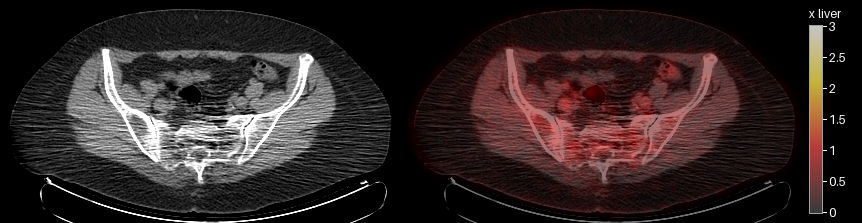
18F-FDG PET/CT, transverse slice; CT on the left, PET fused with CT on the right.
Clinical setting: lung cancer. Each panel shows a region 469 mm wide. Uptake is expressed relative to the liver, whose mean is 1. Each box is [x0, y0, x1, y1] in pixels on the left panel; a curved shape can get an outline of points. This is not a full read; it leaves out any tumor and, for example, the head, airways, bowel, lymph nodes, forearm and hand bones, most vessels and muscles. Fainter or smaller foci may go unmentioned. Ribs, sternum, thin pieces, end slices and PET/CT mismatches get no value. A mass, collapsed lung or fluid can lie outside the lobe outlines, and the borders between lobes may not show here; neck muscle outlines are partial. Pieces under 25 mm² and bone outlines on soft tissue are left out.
Pelvic level.
Outlined structures:
- Right iliac artery: [159, 84, 164, 89]
- Left iliac vein: [234, 97, 246, 106]
- Right iliac vein: [154, 99, 166, 109]
- Left deep back muscles: [207, 165, 227, 180]; mean uptake 0.3 times the liver's
- Right deep back muscles: [171, 168, 194, 182]; mean uptake 0.3 times the liver's
- Left gluteus maximus: outline 304,134 310,134 311,141 301,151 258,172 240,174 240,170 262,152; mean uptake 0.3 times the liver's
- Right gluteus maximus: outline 78,125 104,133 149,159 165,173 166,181 155,180 123,162 89,150 75,135 74,129; mean uptake 0.3 times the liver's
- Left gluteus medius: outline 317,73 326,79 331,91 332,101 327,115 318,122 267,144 266,141 282,118 310,94; mean uptake 0.3 times the liver's
- Right gluteus medius: [69, 66, 129, 139]; mean uptake 0.4 times the liver's
- Left gluteus minimus: [306, 77, 312, 91]
- Right gluteus minimus: outline 97,59 100,60 102,83 113,109 106,104 97,90 94,79 94,63
- Left iliopsoas: [245, 64, 299, 111]; mean uptake 0.3 times the liver's
- Right iliopsoas: [113, 68, 157, 110]; mean uptake 0.5 times the liver's
- Left ilium: outline 303,54 311,56 312,61 300,95 278,117 253,154 238,164 237,160 245,146 245,128 253,116 273,111 291,97 299,81 299,58; mean uptake 0.6 times the liver's
- Right ilium: outline 103,49 108,50 116,93 128,106 146,115 154,128 158,144 156,161 138,146 123,116 106,93; mean uptake 0.7 times the liver's
- Sacrum: [152, 115, 249, 182]; mean uptake 0.7 times the liver's